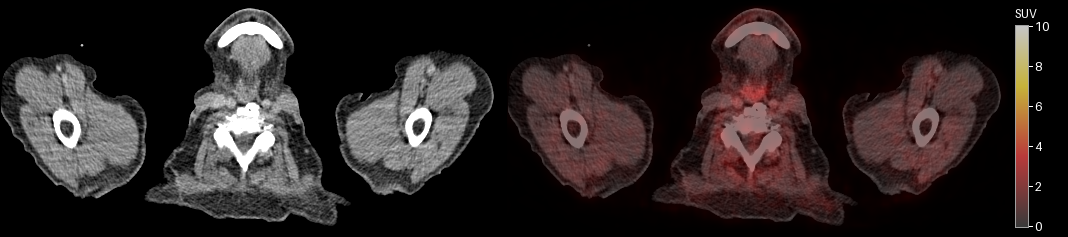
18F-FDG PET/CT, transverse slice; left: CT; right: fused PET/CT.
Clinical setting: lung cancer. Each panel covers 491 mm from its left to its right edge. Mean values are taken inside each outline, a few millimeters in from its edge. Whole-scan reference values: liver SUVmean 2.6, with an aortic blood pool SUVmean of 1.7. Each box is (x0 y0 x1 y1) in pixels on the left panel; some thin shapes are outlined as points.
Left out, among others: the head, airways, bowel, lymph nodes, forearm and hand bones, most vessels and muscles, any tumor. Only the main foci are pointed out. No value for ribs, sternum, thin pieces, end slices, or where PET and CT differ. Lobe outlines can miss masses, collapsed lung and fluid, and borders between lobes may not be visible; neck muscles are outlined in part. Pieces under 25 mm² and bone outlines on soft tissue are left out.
Level of the middle cervical spine.
Anatomy and uptake:
Left deep back muscles (part): (251 165 274 187); SUVmean about 1.4
Right deep back muscles (part): (208 160 233 185); SUVmean about 1.6
Left humerus: (405 108 430 147); SUVmean about 0.7
Right humerus: (53 108 80 148); SUVmean about 0.8
Cervical vertebrae (parts of three levels): (238 104 255 115) and (216 111 261 133) and outline 219,130 228,133 241,154 246,153 265,131 272,134 274,141 268,149 259,149 242,173 230,148 225,144 218,146 215,137